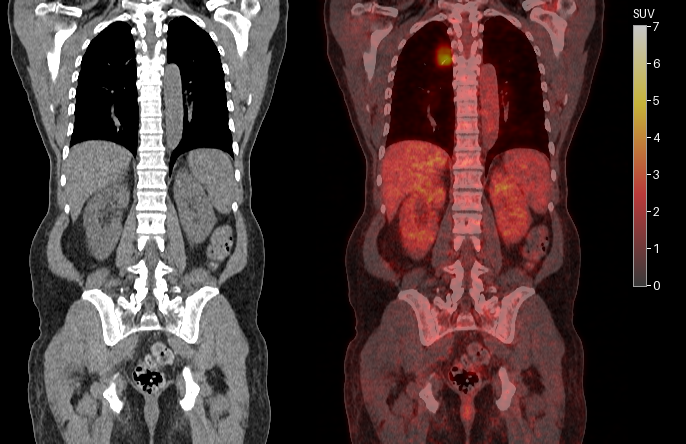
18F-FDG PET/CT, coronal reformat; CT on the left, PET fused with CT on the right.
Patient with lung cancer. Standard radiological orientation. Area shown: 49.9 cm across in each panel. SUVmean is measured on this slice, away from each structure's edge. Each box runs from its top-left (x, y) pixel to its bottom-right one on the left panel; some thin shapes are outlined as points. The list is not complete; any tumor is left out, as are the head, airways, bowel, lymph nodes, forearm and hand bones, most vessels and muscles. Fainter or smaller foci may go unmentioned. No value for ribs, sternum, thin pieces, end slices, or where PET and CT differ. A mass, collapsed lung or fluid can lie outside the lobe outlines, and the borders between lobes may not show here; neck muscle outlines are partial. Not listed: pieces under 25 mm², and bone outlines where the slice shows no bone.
The plane lies in the back part of the trunk.
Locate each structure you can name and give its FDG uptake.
Left kidney, (173, 170) to (215, 243), SUVmean about 2.6. The right kidney is at (83, 184) to (128, 254), SUVmean about 2.5. Liver (65, 141) to (131, 220): SUVmean about 2.5. The left lower lobe is at (169, 75) to (232, 171), SUVmean about 0.7. The right lower lobe is at (70, 69) to (137, 154), SUVmean about 0.7. Left upper lobe, (167, 17) to (224, 91), SUVmean about 0.6. Right upper lobe (77, 22) to (135, 81): SUVmean about 0.6. Spleen (188, 148) to (232, 213): SUVmean about 2.0. Aorta, (163, 64) to (182, 149), SUVmean about 1.9. Left gluteus maximus, (214, 354) to (246, 443), SUVmean about 0.7. Right gluteus maximus, (48, 343) to (89, 443), SUVmean about 0.7. The left gluteus medius is at (200, 296) to (243, 364), SUVmean about 0.7. Right gluteus medius, (54, 298) to (101, 364), SUVmean about 0.7. Left psoas, (167, 200) to (184, 267), SUVmean about 1.0. The right psoas is at (118, 204) to (134, 263), SUVmean about 0.8. Left ilium (179, 287) to (217, 342): SUVmean about 1.4. Left hip bone (180, 367) to (199, 409): SUVmean about 1.3. Right ilium, (82, 289) to (119, 346), SUVmean about 1.4. Right ischium, (103, 382) to (121, 411), SUVmean about 1.1. The sacrum is at (115, 296) to (161, 338) and (158, 296) to (182, 334), SUVmean about 1.7. Left clavicle, (207, 0) to (234, 8), SUVmean about 0.8. Right clavicle, (55, 4) to (80, 16), SUVmean about 0.9. Left humerus (239, 0) to (259, 20): SUVmean about 0.7. The left scapula is at (214, 6) to (249, 55), SUVmean about 1.1. Right scapula, outline (57, 24) (63, 28) (69, 28) (73, 24) (75, 27) (60, 47) (56, 76) (52, 80) (48, 65) (48, 52) (54, 50) (54, 30) and (35, 4) to (54, 16), SUVmean about 0.9. The vertebrae (parts of 18 levels) are at (141, 0) to (145, 1) and (122, 0) to (133, 8) and (134, 0) to (170, 14) and (153, 11) to (166, 23) and (130, 13) to (144, 27) and (155, 24) to (160, 36) and (138, 26) to (144, 36) and (143, 41) to (145, 51) and (155, 41) to (159, 55) and (141, 56) to (160, 70) and (139, 71) to (160, 85) and (140, 86) to (159, 100) and (141, 101) to (160, 115) and (140, 118) to (161, 132) and (139, 135) to (163, 149) and (136, 152) to (167, 168) and (136, 170) to (165, 186) and (136, 191) to (166, 209) and (136, 214) to (165, 231) and (138, 236) to (147, 250) and (155, 236) to (163, 250) and (127, 260) to (146, 288) and (155, 260) to (171, 288) and (134, 279) to (146, 299) and (154, 279) to (167, 301) and (172, 287) to (179, 291), SUVmean about 1.8. Right ribs at (115, 13) to (129, 20) and (94, 22) to (109, 33) and (131, 28) to (136, 33) and (82, 39) to (89, 48) and (135, 39) to (140, 48) and (136, 52) to (140, 63) and (75, 56) to (81, 66) and (136, 69) to (139, 76) and (72, 71) to (78, 81) and (69, 88) to (74, 98) and (68, 105) to (73, 115) and (68, 124) to (72, 134) and (63, 146) to (67, 158) and (61, 174) to (64, 184) and (65, 204) to (68, 213). Left ribs at outline (169, 9) (179, 9) (185, 15) (190, 15) (191, 17) (193, 15) (194, 17) (198, 17) (199, 20) (203, 22) (203, 27) (191, 20) (189, 16) (185, 16) (184, 14) (168, 14) and (162, 24) to (167, 31) and (209, 32) to (215, 40) and (161, 39) to (165, 48) and (218, 47) to (223, 55) and (160, 54) to (164, 63) and (222, 64) to (228, 74) and (225, 82) to (229, 91) and (227, 101) to (232, 110) and (229, 120) to (234, 132) and (232, 142) to (237, 154) and (235, 169) to (239, 179) and (232, 202) to (236, 211).
There is a focus of increased uptake in the right lung field, in or next to the right upper lobe (peak SUV 5.2 in this picture), at (121, 49) to (135, 65).